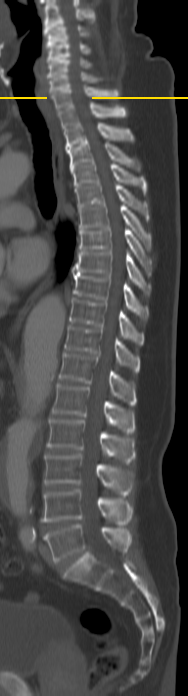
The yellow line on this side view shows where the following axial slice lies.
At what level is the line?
The line runs through the body of C7.
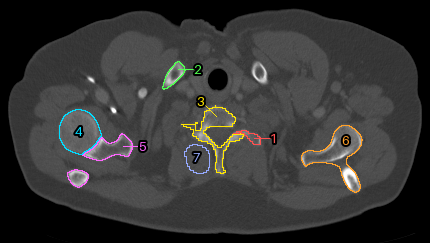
CT, axial slice, bone window.
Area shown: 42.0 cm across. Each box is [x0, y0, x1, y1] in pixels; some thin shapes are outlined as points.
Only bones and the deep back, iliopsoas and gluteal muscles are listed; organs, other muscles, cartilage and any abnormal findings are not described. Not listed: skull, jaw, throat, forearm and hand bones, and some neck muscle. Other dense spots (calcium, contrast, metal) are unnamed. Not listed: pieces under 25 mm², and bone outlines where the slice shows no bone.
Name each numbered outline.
1: T1 vertebra
2: right clavicle
3: C7 vertebra
4: right humerus
5: right scapula
6: left scapula
7: right deep back muscles
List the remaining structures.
Left clavicle: [251, 61, 267, 84]
Left deep back muscles: [227, 145, 251, 177]